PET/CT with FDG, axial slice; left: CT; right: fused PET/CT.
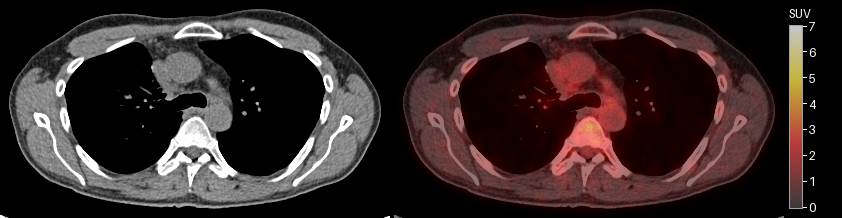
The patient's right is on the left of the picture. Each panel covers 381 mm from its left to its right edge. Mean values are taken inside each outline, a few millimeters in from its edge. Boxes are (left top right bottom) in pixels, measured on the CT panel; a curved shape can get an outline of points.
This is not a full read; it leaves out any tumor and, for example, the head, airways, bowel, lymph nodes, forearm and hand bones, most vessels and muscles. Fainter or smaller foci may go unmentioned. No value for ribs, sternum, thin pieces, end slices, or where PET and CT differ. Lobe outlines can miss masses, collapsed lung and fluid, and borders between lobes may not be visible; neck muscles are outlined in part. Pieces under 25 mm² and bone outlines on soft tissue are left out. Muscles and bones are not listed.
Chest.
| Structure | Location | Uptake |
|---|---|---|
| left lower lobe | (217 133 297 175) | SUVmean 0.5 |
| right lower lobe | (72 113 180 172) | SUVmean 0.5 |
| left upper lobe | (201 34 324 150) | SUVmean 0.4 |
| right upper lobe | (64 43 179 124) | SUVmean 0.5 |
| aorta | (169 53 202 82) and (204 105 233 130) | SUVmean 1.9 |